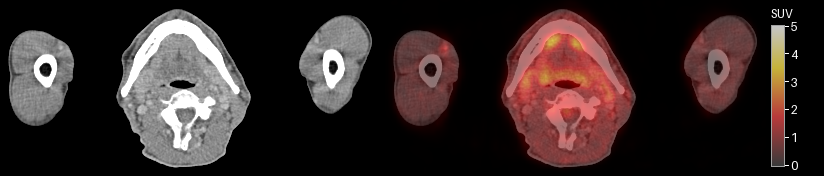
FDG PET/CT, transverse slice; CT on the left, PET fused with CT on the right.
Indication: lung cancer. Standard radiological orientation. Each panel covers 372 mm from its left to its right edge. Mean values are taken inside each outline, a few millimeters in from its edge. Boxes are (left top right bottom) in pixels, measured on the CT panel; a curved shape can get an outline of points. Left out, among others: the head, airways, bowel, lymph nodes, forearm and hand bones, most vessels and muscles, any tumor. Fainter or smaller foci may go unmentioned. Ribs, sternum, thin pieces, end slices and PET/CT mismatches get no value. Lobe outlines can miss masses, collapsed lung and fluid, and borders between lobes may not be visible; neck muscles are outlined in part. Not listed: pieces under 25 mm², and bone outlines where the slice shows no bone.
Level of the upper cervical spine.
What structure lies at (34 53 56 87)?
Right humerus, mean SUV 0.3.
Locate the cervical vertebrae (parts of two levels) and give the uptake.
At (161 91 214 120) and (167 118 189 150) and (186 123 191 130); mean SUV 1.5.
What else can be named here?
Left humerus: (323 49 343 88); mean SUV 0.3
There is a focus of increased uptake at the level of the upper neck, over 4 cm in front of the spine (SUV up to 3.4 here), at (162 36 172 46). Focal uptake at the level of the upper neck, over 4 cm in front of the spine, near the midline, at (188 39 194 47): SUV up to 3.2 here. There is a focus of increased uptake at the level of the upper neck, right of the midline, in front of the spine (SUV up to 3.0 here), at (156 74 163 81).